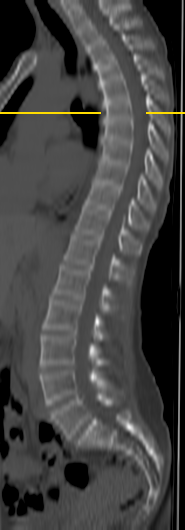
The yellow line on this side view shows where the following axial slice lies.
The line crosses the T6 vertebral body.
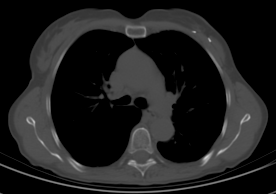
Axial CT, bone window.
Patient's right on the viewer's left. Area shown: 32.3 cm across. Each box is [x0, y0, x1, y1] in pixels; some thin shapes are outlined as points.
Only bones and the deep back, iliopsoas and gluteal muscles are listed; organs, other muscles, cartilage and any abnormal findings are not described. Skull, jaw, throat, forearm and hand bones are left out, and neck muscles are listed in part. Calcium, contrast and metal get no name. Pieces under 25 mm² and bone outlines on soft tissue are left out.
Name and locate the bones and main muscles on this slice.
[{"structure": "T6", "location": "[131, 128, 152, 153] and [128, 160, 155, 174]"}, {"structure": "left rib 3", "location": "[208, 51, 222, 73]"}, {"structure": "left rib 4", "location": "[226, 89, 230, 105]"}, {"structure": "left rib 5", "location": "[221, 118, 228, 136]"}, {"structure": "left rib 6", "location": "[200, 151, 213, 165]"}, {"structure": "right rib 3", "location": "[53, 47, 67, 76]"}, {"structure": "right rib 4", "location": "[46, 96, 49, 115]"}, {"structure": "right rib 5", "location": "[52, 129, 59, 146]"}, {"structure": "right rib 6", "location": "[68, 158, 83, 171]"}, {"structure": "sternum", "location": "[125, 25, 146, 37]"}, {"structure": "left scapula", "location": "[217, 114, 249, 154]"}, {"structure": "right scapula", "location": "[26, 117, 62, 160]"}, {"structure": "left paraspinal muscles", "location": "[147, 166, 171, 179]"}, {"structure": "right paraspinal muscles", "location": "[113, 167, 138, 180]"}]